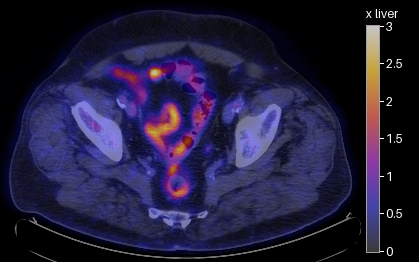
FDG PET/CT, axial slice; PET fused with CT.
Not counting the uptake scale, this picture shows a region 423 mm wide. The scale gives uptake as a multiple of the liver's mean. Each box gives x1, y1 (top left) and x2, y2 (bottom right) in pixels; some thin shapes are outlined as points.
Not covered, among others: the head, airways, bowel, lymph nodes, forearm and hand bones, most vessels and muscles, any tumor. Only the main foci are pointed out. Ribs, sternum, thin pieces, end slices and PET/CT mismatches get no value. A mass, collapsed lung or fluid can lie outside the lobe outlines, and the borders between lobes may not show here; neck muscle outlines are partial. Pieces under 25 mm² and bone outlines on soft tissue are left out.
Pelvic level.
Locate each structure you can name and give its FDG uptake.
Left external iliac or femoral artery at x1=233 y1=96 x2=243 y2=111. The right external iliac artery is at x1=117 y1=95 x2=126 y2=107. Left external iliac vein at x1=222 y1=104 x2=232 y2=122. Right external iliac vein: x1=125 y1=102 x2=135 y2=116. Left gluteus maximus x1=201 y1=175 x2=320 y2=235: mean uptake 0.2 times the liver's. Right gluteus maximus x1=51 y1=170 x2=148 y2=232: mean uptake 0.3 times the liver's. Left gluteus medius x1=257 y1=118 x2=330 y2=177: mean uptake 0.3 times the liver's. Right gluteus medius x1=32 y1=110 x2=85 y2=170: mean uptake 0.4 times the liver's. The left gluteus minimus is at outline 293,110 304,116 296,133 267,161 261,163 261,158 282,132 287,114, mean uptake 0.2 times the liver's. Right gluteus minimus outline 55,104 66,109 75,125 102,153 103,159 93,156 72,139 54,114: mean uptake 0.4 times the liver's. The left iliopsoas is at x1=243 y1=88 x2=292 y2=114, mean uptake 0.3 times the liver's. The right iliopsoas is at x1=67 y1=86 x2=119 y2=122, mean uptake 0.4 times the liver's. Left ilium x1=236 y1=104 x2=280 y2=167: mean uptake 0.5 times the liver's. Right ilium x1=72 y1=102 x2=121 y2=161: mean uptake 0.7 times the liver's. Sacrum x1=149 y1=208 x2=190 y2=226 and x1=197 y1=212 x2=206 y2=217: mean uptake 0.5 times the liver's.
There is also increased uptake at x1=148 y1=108 x2=177 y2=138, x1=150 y1=69 x2=160 y2=76, x1=177 y1=145 x2=183 y2=152 and x1=171 y1=168 x2=175 y2=172 (highest among them: peak uptake 2.9 times the liver's mean).